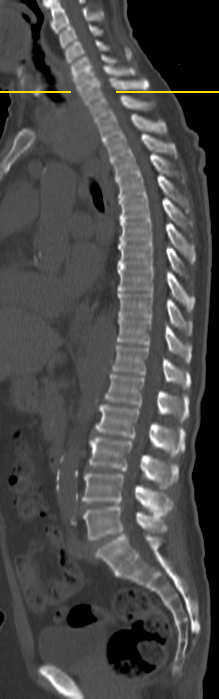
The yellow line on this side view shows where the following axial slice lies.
The line runs through the body of C7.
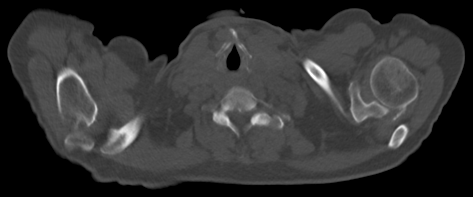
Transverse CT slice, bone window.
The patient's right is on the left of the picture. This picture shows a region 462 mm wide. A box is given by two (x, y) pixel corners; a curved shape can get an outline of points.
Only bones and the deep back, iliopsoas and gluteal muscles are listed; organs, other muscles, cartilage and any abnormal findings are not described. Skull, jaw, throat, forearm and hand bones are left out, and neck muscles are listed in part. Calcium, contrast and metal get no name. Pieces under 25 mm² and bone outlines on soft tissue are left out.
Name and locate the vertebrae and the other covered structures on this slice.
Labeled structures:
C7: outline (232, 88) (248, 90) (260, 100) (253, 109) (232, 109) (223, 113) (237, 128) (239, 136) (225, 124) (217, 123) (211, 110) (201, 107) (216, 105) (219, 111) (221, 99) and (244, 116)-(262, 130) and (263, 102)-(271, 107)
Part of T1: (255, 113)-(282, 127)
Left clavicle: outline (305, 58) (316, 63) (325, 73) (342, 110) (308, 73) (302, 63)
Right clavicle: (101, 115)-(142, 154)
Left humerus: (370, 57)-(418, 113)
Right humerus: (56, 66)-(97, 130)
Left scapula: (350, 85)-(401, 123) and (388, 124)-(408, 148)
Right scapula: (65, 129)-(93, 151)
Left paraspinal muscles (part): (249, 128)-(280, 158)
Right paraspinal muscles (part): (200, 127)-(233, 155)